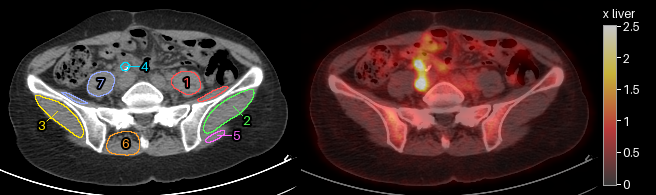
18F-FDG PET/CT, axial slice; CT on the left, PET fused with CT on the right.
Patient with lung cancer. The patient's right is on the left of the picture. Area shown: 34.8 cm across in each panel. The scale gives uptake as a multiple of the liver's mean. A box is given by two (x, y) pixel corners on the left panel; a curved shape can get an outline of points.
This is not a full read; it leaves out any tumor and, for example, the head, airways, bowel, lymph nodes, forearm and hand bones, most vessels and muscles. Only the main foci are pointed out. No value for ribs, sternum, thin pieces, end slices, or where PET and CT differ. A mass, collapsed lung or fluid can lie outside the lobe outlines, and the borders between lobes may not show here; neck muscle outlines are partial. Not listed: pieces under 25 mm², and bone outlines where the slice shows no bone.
Pelvic level.
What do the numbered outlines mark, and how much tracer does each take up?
1: left psoas and iliacus, mean uptake 0.3 times the liver's
2: left gluteus medius, mean uptake 0.3 times the liver's
3: right gluteus medius, mean uptake 0.4 times the liver's
4: right iliac artery
5: left gluteus maximus
6: right deep back muscles, mean uptake 0.4 times the liver's
7: right psoas and iliacus, mean uptake 0.4 times the liver's
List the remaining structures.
Left iliac artery: (166, 73)-(171, 79)
Left iliac vein: (150, 74)-(168, 89)
Right iliac vein: (117, 73)-(132, 88); no mean, as the focus overlaps it
Left deep back muscles: (150, 131)-(179, 155); mean uptake 0.3 times the liver's
Right gluteus maximus: (70, 139)-(80, 144)
Left ilium: outline (253, 67) (260, 69) (259, 84) (228, 95) (213, 105) (201, 120) (199, 142) (186, 150) (181, 123) (191, 113) (192, 106) (221, 96); mean uptake 0.8 times the liver's
Right ilium: outline (29, 75) (72, 102) (94, 109) (96, 118) (105, 128) (100, 152) (86, 142) (86, 131) (77, 113) (58, 99) (32, 91) (28, 84); mean uptake 0.9 times the liver's
Sacrum: (95, 105)-(189, 128) and (141, 136)-(147, 145); mean uptake 0.7 times the liver's
Vertebra: (122, 82)-(162, 103); mean uptake 0.8 times the liver's
Focal uptake at the edge of the right iliac vein, at (114, 76)-(124, 89): peak above 2.5 times the liver's mean, the top of the scale.
Further areas of uptake in the abdomen or pelvis: (113, 59)-(122, 70); peak above 2.5 times the liver's mean, the top of the scale.